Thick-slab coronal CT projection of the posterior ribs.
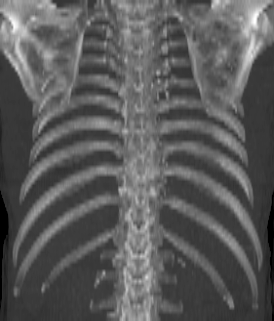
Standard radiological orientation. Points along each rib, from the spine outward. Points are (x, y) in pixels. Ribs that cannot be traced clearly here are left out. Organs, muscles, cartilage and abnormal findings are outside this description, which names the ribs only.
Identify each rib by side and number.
Right 1st rib: (106, 10)
Right 3rd rib: (107, 31) (86, 29)
Right 4th rib: (107, 45) (86, 45)
Right 5th rib: (108, 62) (87, 60)
Right 6th rib: (108, 82) (87, 78)
Right 7th rib: (108, 100) (87, 100) (67, 108)
Right 8th rib: (109, 122) (88, 122) (68, 126)
Right 9th rib: (110, 147) (90, 147) (69, 151)
Right 10th rib: (111, 168) (90, 174) (69, 185)
Right 11th rib: (110, 197) (89, 206) (68, 217)
Right 12th rib: (109, 232) (88, 247) (67, 260)
Left 1st rib: (164, 7) (184, 9)
Left 2nd rib: (164, 19)
Left 3rd rib: (165, 31)
Left 4th rib: (165, 47) (185, 45)
Left 5th rib: (166, 65) (187, 62)
Left 6th rib: (166, 85) (187, 81)
Left 7th rib: (167, 105) (187, 101)
Left 8th rib: (168, 126) (189, 126) (210, 130)
Left 9th rib: (169, 147) (190, 147) (211, 155)
Left 10th rib: (169, 168) (190, 174) (211, 185)
Left 11th rib: (169, 199) (189, 211) (210, 222)
Left 12th rib: (168, 234) (188, 251) (209, 268)